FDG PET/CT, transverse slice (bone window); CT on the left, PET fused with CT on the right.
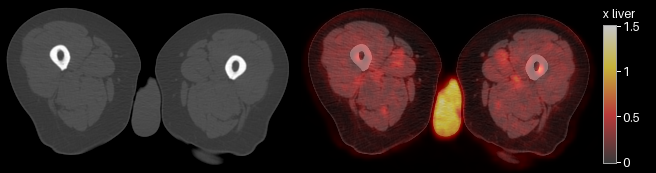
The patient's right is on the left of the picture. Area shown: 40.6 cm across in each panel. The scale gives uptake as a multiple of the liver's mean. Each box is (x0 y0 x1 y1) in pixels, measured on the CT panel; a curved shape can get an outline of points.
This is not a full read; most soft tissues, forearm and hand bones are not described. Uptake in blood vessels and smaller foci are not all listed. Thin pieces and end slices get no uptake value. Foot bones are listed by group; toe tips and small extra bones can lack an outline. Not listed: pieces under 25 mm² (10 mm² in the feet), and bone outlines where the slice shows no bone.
The slice passes through the thighs.
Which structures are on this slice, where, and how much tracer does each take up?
[{"structure": "left femur", "location": "(225 54 246 80)", "uptake": "mean uptake 0.3 times the liver's"}, {"structure": "right femur", "location": "(49 44 70 70)", "uptake": "mean uptake 0.3 times the liver's"}]